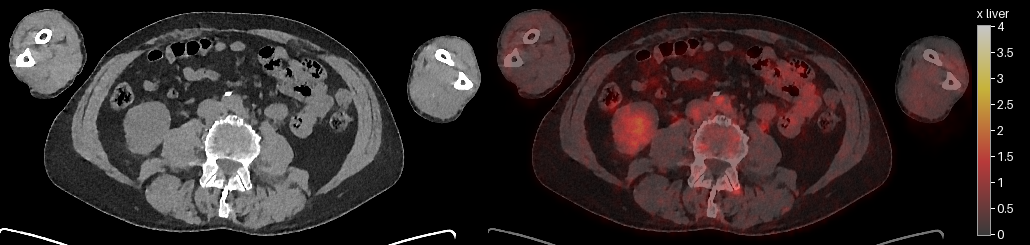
PET/CT with FDG, axial view; CT on the left, PET fused with CT on the right.
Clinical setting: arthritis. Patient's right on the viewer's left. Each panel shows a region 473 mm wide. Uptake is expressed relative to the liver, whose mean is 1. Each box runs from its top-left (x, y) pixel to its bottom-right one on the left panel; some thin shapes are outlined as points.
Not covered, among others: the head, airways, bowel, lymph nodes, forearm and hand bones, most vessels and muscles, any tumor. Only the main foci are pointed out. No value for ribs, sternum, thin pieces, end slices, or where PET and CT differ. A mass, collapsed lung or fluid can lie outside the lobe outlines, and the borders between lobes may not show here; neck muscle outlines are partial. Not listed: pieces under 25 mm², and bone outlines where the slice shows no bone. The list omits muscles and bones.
Abdominal level.
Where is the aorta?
At (228, 98) to (241, 109).
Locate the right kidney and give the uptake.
At (124, 102) to (169, 152); about 1.2 x liver.
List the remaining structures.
IVC: (198, 99) to (223, 118); about 0.9 x liver